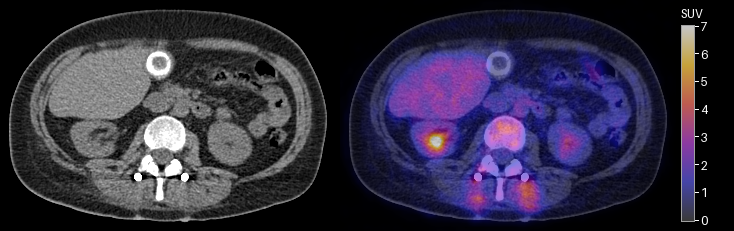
[18F]FDG PET/CT, axial slice; left: CT; right: fused PET/CT.
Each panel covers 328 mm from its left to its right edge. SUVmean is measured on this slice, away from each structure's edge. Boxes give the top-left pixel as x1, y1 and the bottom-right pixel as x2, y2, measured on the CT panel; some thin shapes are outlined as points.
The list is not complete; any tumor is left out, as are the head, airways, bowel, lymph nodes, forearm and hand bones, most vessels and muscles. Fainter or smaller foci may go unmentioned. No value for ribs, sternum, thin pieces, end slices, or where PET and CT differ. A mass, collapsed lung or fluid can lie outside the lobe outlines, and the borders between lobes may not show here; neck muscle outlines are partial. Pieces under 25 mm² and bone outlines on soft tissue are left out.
Abdominal level.
Structures:
- Gallbladder: x1=152 y1=56 x2=165 y2=64
- Left kidney: x1=207 y1=122 x2=251 y2=164; SUVmean about 1.9, below the liver
- Right kidney: x1=70 y1=121 x2=115 y2=157; SUVmean about 3.4, above the liver
- Liver: x1=49 y1=47 x2=149 y2=118; SUVmean about 2.3
- Aorta: x1=173 y1=101 x2=188 y2=117
- Inferior vena cava: x1=146 y1=101 x2=168 y2=112
- Left deep back muscles: x1=167 y1=176 x2=225 y2=207; SUVmean about 1.3 outside the focus
- Right deep back muscles: x1=95 y1=172 x2=152 y2=206; SUVmean about 1.7
- Left psoas: x1=189 y1=133 x2=197 y2=160
- Right psoas: x1=127 y1=128 x2=142 y2=155
- Vertebrae (parts of two levels): x1=144 y1=116 x2=185 y2=150 and x1=140 y1=155 x2=151 y2=171 and x1=172 y1=159 x2=182 y2=171 and x1=147 y1=162 x2=157 y2=175 and x1=166 y1=165 x2=177 y2=175 and x1=156 y1=179 x2=163 y2=198
Increased uptake in or close to the right kidney lies at x1=86 y1=133 x2=105 y2=150; peak over SUV 7, where the scale ends.
There is a focus of increased uptake in the left deep back muscles (peak SUV 4.3 in this picture), at x1=184 y1=185 x2=190 y2=195.